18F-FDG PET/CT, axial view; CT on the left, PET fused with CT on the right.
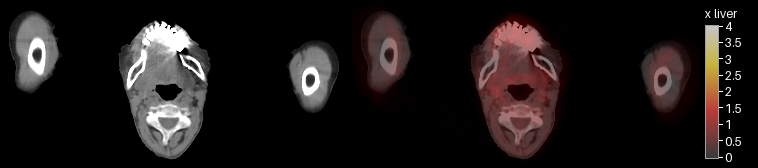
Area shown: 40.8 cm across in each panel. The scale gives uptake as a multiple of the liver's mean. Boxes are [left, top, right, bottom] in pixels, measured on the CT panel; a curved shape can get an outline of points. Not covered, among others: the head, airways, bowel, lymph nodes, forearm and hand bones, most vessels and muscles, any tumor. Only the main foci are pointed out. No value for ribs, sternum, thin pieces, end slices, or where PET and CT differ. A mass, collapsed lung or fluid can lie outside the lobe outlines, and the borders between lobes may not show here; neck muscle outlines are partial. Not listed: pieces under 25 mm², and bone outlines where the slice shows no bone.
Level of the middle cervical spine.
Left humerus, [302, 66, 318, 94], about 0.3 x liver. Right humerus, [28, 37, 44, 73], about 0.2 x liver. The cervical vertebra is at [147, 104, 189, 143], about 0.6 x liver.